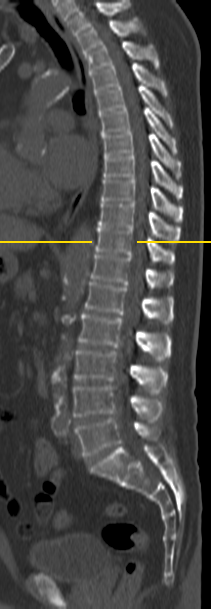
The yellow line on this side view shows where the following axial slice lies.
The slice is at T11.
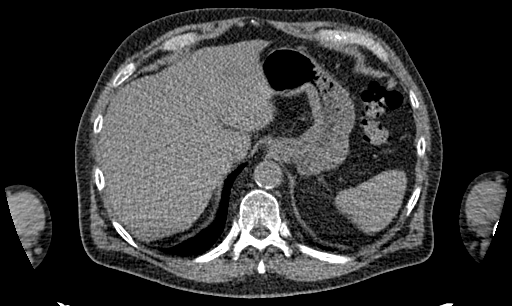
CT, axial slice, soft-tissue window.
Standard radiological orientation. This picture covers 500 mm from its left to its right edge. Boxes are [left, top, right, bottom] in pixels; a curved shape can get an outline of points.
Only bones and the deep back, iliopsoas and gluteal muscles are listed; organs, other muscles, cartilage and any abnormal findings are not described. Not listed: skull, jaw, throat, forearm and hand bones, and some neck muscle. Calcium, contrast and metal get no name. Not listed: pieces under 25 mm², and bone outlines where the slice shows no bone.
On this slice:
Part of T10: [258, 263, 263, 271]
T11 vertebra: [234, 190, 290, 259]
Left 8th rib: [411, 90, 417, 106]
Left 9th rib: [418, 137, 424, 154]
Left 10th rib: [408, 187, 419, 213]
Left 11th rib: outline 297,245 307,247 321,254 348,257 350,260 332,262 331,260 321,259 303,252 and [281, 223, 289, 237]
Right 7th rib: [114, 66, 133, 83]
Right 8th rib: [94, 115, 102, 131]
Right 9th rib: [95, 167, 103, 188]
Right 10th rib: [112, 221, 136, 246]
Right 11th rib: outline 234,223 238,227 238,233 229,247 211,259 195,262 195,258 202,257 219,246 230,233
Left deep back muscles: [266, 251, 331, 279]
Right deep back muscles: [192, 251, 256, 277]